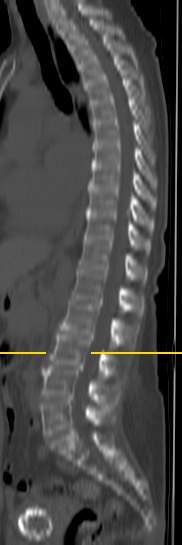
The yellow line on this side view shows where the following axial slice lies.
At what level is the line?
Level: L3.
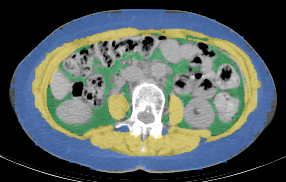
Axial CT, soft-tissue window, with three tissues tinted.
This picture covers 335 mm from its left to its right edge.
Cross-sectional areas at the third lumbar vertebra:
Yellow: skeletal muscle, 97 cm²
Blue: subcutaneous fat, 151 cm²
Green: visceral fat, 52 cm²